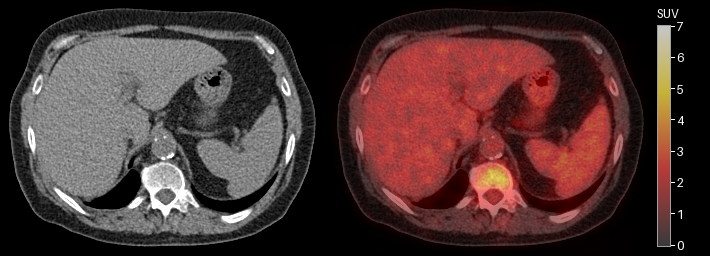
FDG PET/CT, axial view; left: CT; right: fused PET/CT.
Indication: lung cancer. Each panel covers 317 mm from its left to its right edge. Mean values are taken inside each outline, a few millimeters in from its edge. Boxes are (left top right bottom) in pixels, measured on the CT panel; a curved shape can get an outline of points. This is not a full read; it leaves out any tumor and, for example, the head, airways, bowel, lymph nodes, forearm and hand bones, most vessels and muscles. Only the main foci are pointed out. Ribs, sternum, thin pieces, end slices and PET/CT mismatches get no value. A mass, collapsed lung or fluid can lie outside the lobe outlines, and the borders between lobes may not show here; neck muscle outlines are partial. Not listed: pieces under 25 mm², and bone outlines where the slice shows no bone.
Lower chest and upper abdomen.
Liver, (34 36 225 195), SUVmean 2.2. Left lower lobe: outline 271,181 261,197 250,205 233,211 211,208 195,194 217,202 241,201 255,195. Right lower lobe: (91 170 139 208). The spleen is at (197 98 282 197), SUVmean 2.6. Stomach (194 67 231 123): SUVmean 2.3. The aorta is at (151 136 176 158), SUVmean 1.9. Inferior vena cava: (122 127 138 138). Portal and splenic vein at (120 76 131 103). Left deep back muscles, (169 210 221 232), SUVmean 1.0. Right deep back muscles, (106 210 161 231), SUVmean 0.9. The vertebra is at (142 162 187 217), SUVmean 3.8. Right ribs: (34 75 42 92) and (28 125 34 151) and (57 189 83 212) and (129 197 143 207). The left ribs are at (282 78 288 94) and (286 133 295 161) and (185 191 197 206) and (223 209 251 221).